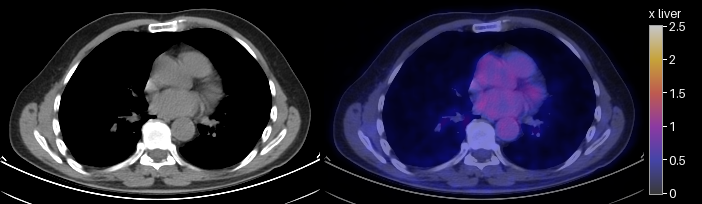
PET/CT with FDG, axial view; left: CT; right: fused PET/CT.
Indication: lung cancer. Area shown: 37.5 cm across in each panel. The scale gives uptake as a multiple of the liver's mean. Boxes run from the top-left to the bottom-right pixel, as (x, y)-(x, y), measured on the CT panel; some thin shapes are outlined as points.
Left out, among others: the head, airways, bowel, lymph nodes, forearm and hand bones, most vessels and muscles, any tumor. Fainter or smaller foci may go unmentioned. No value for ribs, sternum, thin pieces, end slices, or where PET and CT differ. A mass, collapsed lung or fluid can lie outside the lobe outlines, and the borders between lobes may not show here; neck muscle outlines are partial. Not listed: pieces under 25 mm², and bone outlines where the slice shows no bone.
Thoracic level.
Lower lobe of the left lung, (180, 100)-(271, 167), about 0.3 x liver. Lower lobe of the right lung, (59, 80)-(150, 166), about 0.3 x liver. Middle lobe of the right lung, (71, 53)-(149, 102), about 0.2 x liver. The upper lobe of the left lung is at (176, 29)-(270, 107), about 0.1 x liver. Upper lobe of the right lung, (91, 32)-(177, 67), about 0.1 x liver. Left atrium (152, 88)-(201, 115): about 0.7 x liver. Aorta (155, 56)-(184, 84) and (172, 118)-(194, 140): about 0.7 x liver. The right ventricular outflow tract where it becomes the main pulmonary artery is at (184, 53)-(209, 76). The left paraspinal muscles are at (161, 167)-(197, 182), about 0.3 x liver. Right paraspinal muscles, (120, 166)-(153, 181), about 0.3 x liver. The left scapula is at (260, 130)-(285, 154). Right scapula at (34, 131)-(61, 162). Sternum at (149, 21)-(176, 32). The vertebrae (parts of two levels) are at (144, 123)-(171, 149) and (142, 155)-(150, 160) and (140, 159)-(174, 168). The right ribs are at (64, 65)-(76, 83) and (54, 96)-(59, 111) and (53, 121)-(59, 135) and (57, 140)-(65, 154) and (114, 143)-(143, 168) and (69, 160)-(86, 174). Left ribs: (238, 40)-(255, 58) and (269, 82)-(274, 95) and (270, 108)-(275, 121) and (262, 127)-(270, 141) and (171, 147)-(181, 163) and (233, 151)-(255, 170).